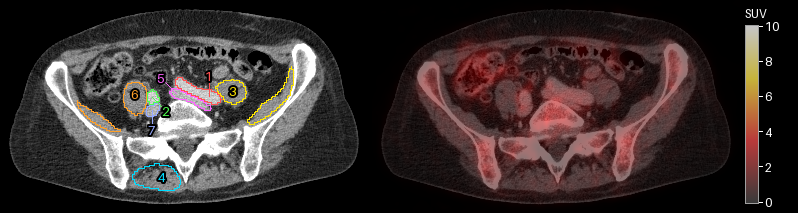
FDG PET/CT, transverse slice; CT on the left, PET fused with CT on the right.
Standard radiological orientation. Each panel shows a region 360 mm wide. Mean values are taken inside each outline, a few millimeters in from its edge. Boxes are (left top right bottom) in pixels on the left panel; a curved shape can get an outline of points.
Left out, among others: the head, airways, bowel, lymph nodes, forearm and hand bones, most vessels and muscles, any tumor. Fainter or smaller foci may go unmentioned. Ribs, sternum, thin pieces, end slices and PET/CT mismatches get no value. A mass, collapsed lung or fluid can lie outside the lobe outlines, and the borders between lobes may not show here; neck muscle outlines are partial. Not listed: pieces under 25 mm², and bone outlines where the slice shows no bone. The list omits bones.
Pelvic level.
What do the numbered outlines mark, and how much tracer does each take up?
1: left iliac artery, SUVmean about 1.6
2: right iliac artery
3: left psoas and iliacus, SUVmean about 0.8
4: right deep back muscles, SUVmean about 0.7
5: left iliac vein
6: right psoas and iliacus, SUVmean about 0.8
7: right iliac vein
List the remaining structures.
Left deep back muscles: (192 162 236 188); SUVmean about 0.7
Left gluteus maximus: (264 149 285 167)
Right gluteus maximus: (87 159 103 175)
Left gluteus medius: outline 318,74 322,82 319,96 296,135 280,147 266,150 264,143 278,120; SUVmean about 0.7
Right gluteus medius: outline 49,92 93,134 102,148 102,161 66,130 50,105; SUVmean about 0.8